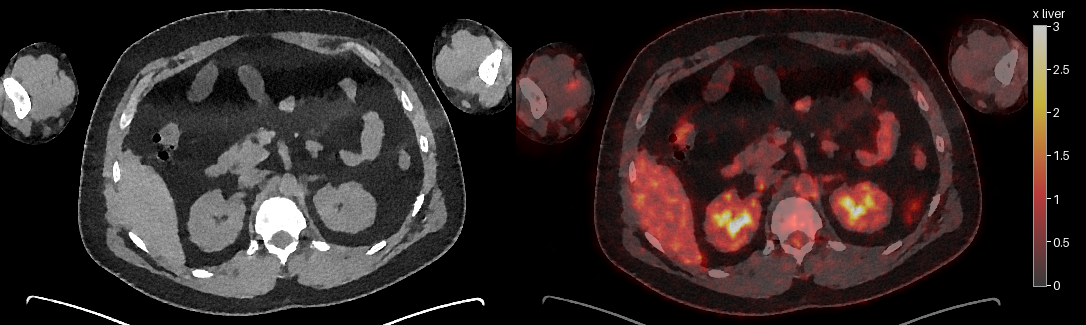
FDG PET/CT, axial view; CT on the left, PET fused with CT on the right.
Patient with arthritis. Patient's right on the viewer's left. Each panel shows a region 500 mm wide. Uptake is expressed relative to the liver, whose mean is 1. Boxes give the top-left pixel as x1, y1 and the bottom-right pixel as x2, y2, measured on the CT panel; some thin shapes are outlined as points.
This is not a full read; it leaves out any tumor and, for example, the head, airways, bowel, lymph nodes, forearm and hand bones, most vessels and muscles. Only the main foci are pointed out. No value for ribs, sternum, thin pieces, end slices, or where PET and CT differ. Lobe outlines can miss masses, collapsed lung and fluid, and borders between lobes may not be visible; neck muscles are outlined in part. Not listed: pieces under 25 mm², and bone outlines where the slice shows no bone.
Abdominal level.
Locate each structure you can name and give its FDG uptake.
On this slice:
Left adrenal gland: x1=308 y1=175 x2=318 y2=180
Left kidney: x1=313 y1=181 x2=377 y2=232; mean uptake 1.3 times the liver's
Right kidney: x1=187 y1=189 x2=244 y2=251; mean uptake 1.4 times the liver's
Liver: x1=120 y1=152 x2=183 y2=264; mean uptake on this slice 1.0 times the whole liver's mean
Pancreas: x1=226 y1=140 x2=268 y2=171; mean uptake 0.5 times the liver's
Aorta: x1=279 y1=175 x2=298 y2=195; mean uptake 0.7 times the liver's
Inferior vena cava: x1=239 y1=169 x2=263 y2=185; mean uptake 0.5 times the liver's
Left deep back muscles: x1=289 y1=251 x2=362 y2=284; mean uptake 0.2 times the liver's
Right deep back muscles: x1=212 y1=256 x2=279 y2=293; mean uptake 0.2 times the liver's
Left humerus: x1=479 y1=47 x2=503 y2=83; mean uptake 0.1 times the liver's
Right humerus: x1=3 y1=75 x2=29 y2=117; mean uptake 0.3 times the liver's
Vertebra: x1=255 y1=204 x2=306 y2=238 and x1=269 y1=244 x2=295 y2=264; mean uptake 0.6 times the liver's
Right ribs: x1=120 y1=113 x2=131 y2=129 and x1=114 y1=164 x2=119 y2=183 and x1=131 y1=233 x2=148 y2=252 and x1=247 y1=241 x2=258 y2=253 and x1=194 y1=270 x2=213 y2=277
Left ribs: x1=401 y1=93 x2=411 y2=110 and x1=420 y1=137 x2=427 y2=152 and x1=412 y1=196 x2=422 y2=216 and x1=311 y1=241 x2=328 y2=249 and x1=366 y1=242 x2=385 y2=253
On PET there is increased uptake at x1=326 y1=197 x2=348 y2=218 and x1=349 y1=197 x2=355 y2=205, in or next to the left kidney (brightest of these: peak above 3 times the liver's mean, the top of the scale). On PET there is increased uptake at x1=199 y1=212 x2=234 y2=235, in or next to the right kidney (peak above 3 times the liver's mean, the top of the scale).